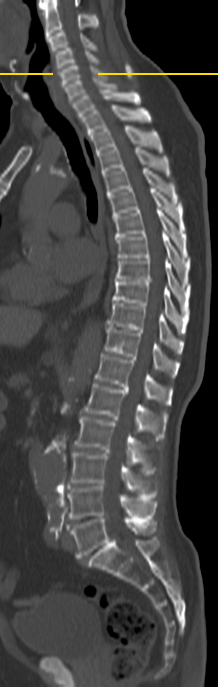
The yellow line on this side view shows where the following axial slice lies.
The line crosses the C5 vertebral body.
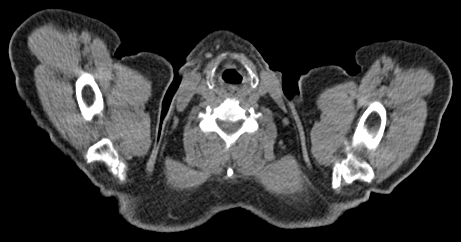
Transverse CT slice, soft-tissue window.
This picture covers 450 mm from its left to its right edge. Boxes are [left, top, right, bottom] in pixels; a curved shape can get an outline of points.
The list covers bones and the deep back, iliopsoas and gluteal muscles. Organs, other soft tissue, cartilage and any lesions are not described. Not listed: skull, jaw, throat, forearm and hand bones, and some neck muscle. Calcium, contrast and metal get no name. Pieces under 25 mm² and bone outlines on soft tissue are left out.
On this slice:
C5 vertebra: outline 228,99 238,102 244,109 245,118 232,121 217,116 213,121 225,134 235,134 246,120 256,122 255,130 243,131 228,147 215,130 200,127 203,121 200,114 204,114 208,106 208,115 211,116 214,109 and [248, 108, 261, 118]
Left clavicle: [332, 163, 343, 187]
Right clavicle: [116, 160, 123, 178]
Left humerus: [347, 101, 385, 153]
Right humerus: [76, 72, 102, 121]
Left scapula: [343, 153, 372, 182]
Right scapula: [86, 139, 116, 172]
Left deep back muscles (part): [240, 148, 250, 162]